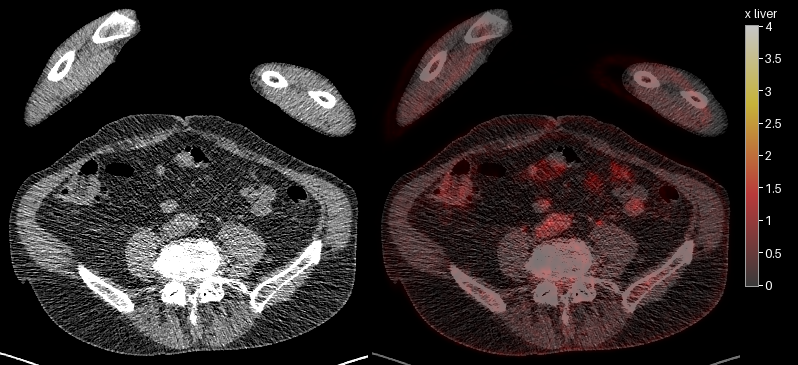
PET/CT with FDG, transverse slice; left: CT; right: fused PET/CT.
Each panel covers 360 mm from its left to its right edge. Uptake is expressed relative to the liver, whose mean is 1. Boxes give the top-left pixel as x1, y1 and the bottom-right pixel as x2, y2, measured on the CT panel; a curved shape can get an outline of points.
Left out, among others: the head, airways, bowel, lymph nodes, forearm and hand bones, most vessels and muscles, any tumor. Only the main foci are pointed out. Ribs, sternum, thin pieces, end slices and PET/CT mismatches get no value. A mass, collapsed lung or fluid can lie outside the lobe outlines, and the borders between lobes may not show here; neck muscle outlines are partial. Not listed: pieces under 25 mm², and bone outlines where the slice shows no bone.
Lower abdomen, at the iliac crests.
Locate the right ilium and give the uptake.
Outline 81,266 122,291 133,304 133,309 123,312 91,289 80,275; mean uptake 0.4 times the liver's.
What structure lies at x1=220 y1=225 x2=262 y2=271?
Left psoas, mean uptake 0.3 times the liver's.
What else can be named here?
Left gluteus medius: outline 306,274 310,278 290,299 279,304 272,302 283,289 293,285
Left common iliac artery: x1=187 y1=217 x2=197 y2=228
Left deep back muscles: x1=203 y1=303 x2=250 y2=342; mean uptake 0.3 times the liver's
Vertebrae (parts of two levels): x1=162 y1=242 x2=217 y2=275 and x1=198 y1=273 x2=208 y2=276 and x1=201 y1=277 x2=245 y2=298 and x1=161 y1=282 x2=183 y2=301 and x1=169 y1=291 x2=183 y2=305 and x1=201 y1=291 x2=216 y2=302 and x1=191 y1=312 x2=196 y2=323; mean uptake 0.3 times the liver's
Right psoas: x1=126 y1=231 x2=157 y2=278; mean uptake 0.3 times the liver's
Inferior vena cava: x1=162 y1=224 x2=180 y2=237
Left ilium: outline 315,240 321,243 317,262 282,285 259,311 255,311 251,305 251,292 287,269; mean uptake 0.4 times the liver's
Right common iliac artery: x1=175 y1=214 x2=186 y2=224
Right deep back muscles: x1=135 y1=302 x2=190 y2=345; mean uptake 0.3 times the liver's